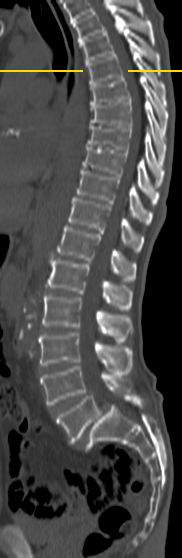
The yellow line on this side view shows where the following axial slice lies.
The line runs through the body of T5.
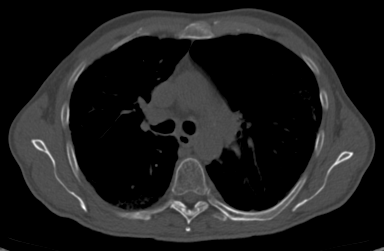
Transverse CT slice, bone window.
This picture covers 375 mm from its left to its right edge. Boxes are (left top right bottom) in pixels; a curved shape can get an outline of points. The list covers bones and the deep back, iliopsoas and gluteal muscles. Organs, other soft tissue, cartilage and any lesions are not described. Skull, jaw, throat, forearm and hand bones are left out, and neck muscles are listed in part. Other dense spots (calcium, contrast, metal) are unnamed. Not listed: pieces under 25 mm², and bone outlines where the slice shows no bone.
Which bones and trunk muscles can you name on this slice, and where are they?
| Structure | Location |
|---|---|
| T5 vertebra | (172 158 206 194) and (172 203 208 222) |
| part of T6 | (213 214 225 219) and (195 201 206 206) and (173 201 185 206) |
| sternum | (180 21 215 38) |
| left scapula | outline 343,151 350,151 352,155 332,168 324,186 317,194 293,210 297,203 310,197 322,185 328,169 |
| right scapula | outline 33,139 43,141 54,159 58,177 67,188 82,199 85,210 57,180 50,158 34,147 31,141 |
| left deep back muscles | (193 215 228 231) |
| right deep back muscles | (153 214 183 231) |
| right ribs | (110 29 143 49) and (69 63 85 85) and (61 104 68 126) and (67 143 80 182) and (119 195 171 219) |
| left ribs | (255 29 268 37) and (303 55 319 74) and (320 90 328 109) and (315 132 323 156) and outline 303,178 299,191 271,219 228,218 209,203 207,197 209,191 214,199 234,210 262,212 279,204 |